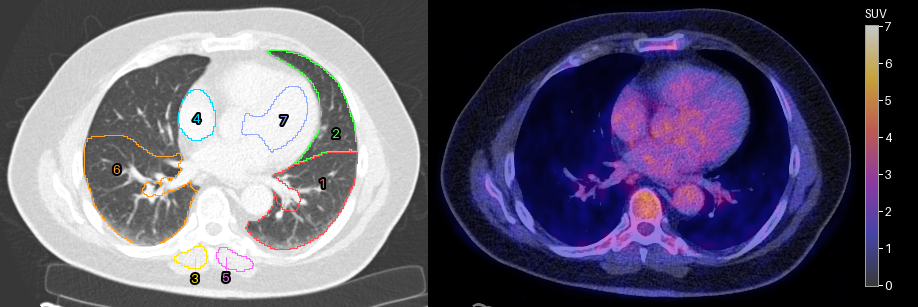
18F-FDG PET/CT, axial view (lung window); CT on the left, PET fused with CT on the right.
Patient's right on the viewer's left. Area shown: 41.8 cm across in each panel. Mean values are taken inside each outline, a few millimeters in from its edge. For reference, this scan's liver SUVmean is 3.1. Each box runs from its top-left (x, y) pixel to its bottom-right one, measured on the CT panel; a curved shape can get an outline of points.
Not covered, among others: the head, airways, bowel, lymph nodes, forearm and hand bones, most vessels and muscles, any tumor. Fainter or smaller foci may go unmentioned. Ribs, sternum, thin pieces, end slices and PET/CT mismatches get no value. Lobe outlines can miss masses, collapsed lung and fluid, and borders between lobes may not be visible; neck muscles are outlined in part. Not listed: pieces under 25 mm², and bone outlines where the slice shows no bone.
The slice passes through the chest.
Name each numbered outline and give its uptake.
1: left lower lobe, SUVmean about 1.0, well below the liver
2: left upper lobe, SUVmean about 0.3, well below the liver
3: right deep back muscles, SUVmean about 1.4
4: right atrium, SUVmean about 2.8, similar to the liver
5: left deep back muscles, SUVmean about 1.2
6: right lower lobe, SUVmean about 1.0, well below the liver
7: left ventricle, SUVmean about 2.7, similar to the liver
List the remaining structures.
Right middle lobe: (87, 55) to (209, 155); SUVmean about 0.6, well below the liver
Myocardium: outline (287, 76) (301, 76) (310, 82) (317, 95) (318, 118) (306, 145) (289, 158) (276, 160) (271, 153) (292, 141) (307, 120) (308, 102) (304, 90) (298, 85) (285, 86) (261, 115) (250, 114) (245, 107) (274, 82); SUVmean about 2.1, below the liver
Left atrium: (196, 135) to (270, 178); SUVmean about 2.7, similar to the liver
Right ventricle: (213, 62) to (287, 108); SUVmean about 2.1, below the liver
Aorta: (241, 184) to (272, 215) and (218, 112) to (240, 137); SUVmean about 3.0, similar to the liver
Right scapula: (53, 176) to (82, 222)
Sternum: (204, 36) to (244, 51)
Vertebrae (parts of two levels): (181, 189) to (244, 254) and (208, 247) to (213, 260); SUVmean about 3.6
Right ribs: (107, 56) to (146, 88) and (73, 153) to (81, 186) and (84, 202) to (103, 232) and outline (193, 214) (196, 225) (175, 251) (152, 255) (131, 255) (122, 251) (121, 247) (153, 247) (165, 243) (187, 225)
Left ribs: (339, 79) to (358, 120) and (358, 147) to (366, 175) and outline (351, 201) (354, 201) (354, 205) (346, 221) (324, 245) (303, 257) (291, 258) (312, 249) and (231, 218) to (235, 229) and (241, 236) to (270, 255)